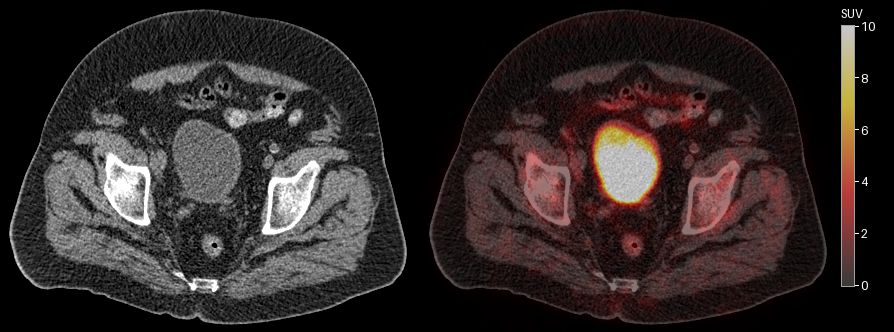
[18F]FDG PET/CT, axial view; left: CT; right: fused PET/CT.
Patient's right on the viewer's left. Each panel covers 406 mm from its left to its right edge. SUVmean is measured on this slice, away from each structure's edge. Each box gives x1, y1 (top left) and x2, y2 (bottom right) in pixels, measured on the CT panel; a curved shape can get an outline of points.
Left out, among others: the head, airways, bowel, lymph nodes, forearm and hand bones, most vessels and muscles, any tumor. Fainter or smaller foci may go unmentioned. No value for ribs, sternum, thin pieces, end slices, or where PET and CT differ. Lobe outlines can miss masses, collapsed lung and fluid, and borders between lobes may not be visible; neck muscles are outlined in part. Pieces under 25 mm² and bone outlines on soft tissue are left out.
Pelvis.
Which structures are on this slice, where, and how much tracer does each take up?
Urinary bladder, x1=173 y1=121 x2=240 y2=201, peak over SUV 10, where the scale ends. Left external iliac or femoral artery: x1=270 y1=144 x2=278 y2=152. Right external iliac or femoral artery at x1=148 y1=147 x2=152 y2=153. Left external iliac or femoral vein: x1=262 y1=154 x2=274 y2=167. Right external iliac or femoral vein at x1=150 y1=150 x2=166 y2=169. Left gluteus maximus, x1=228 y1=236 x2=363 y2=297, SUVmean about 0.7. Right gluteus maximus, outline 51,218 57,218 67,227 95,231 143,251 175,279 177,286 172,290 156,290 112,267 61,254 51,246 48,230, SUVmean about 0.7. Left gluteus medius, x1=308 y1=179 x2=367 y2=241, SUVmean about 0.9. Right gluteus medius x1=45 y1=165 x2=89 y2=224: SUVmean about 0.6. Left gluteus minimus, outline 332,171 344,179 337,198 303,232 293,234 318,198 327,174, SUVmean about 1.0. Right gluteus minimus, outline 81,165 89,171 90,178 115,215 98,209 79,189 78,168, SUVmean about 0.6. Left iliopsoas, x1=273 y1=145 x2=337 y2=173, SUVmean about 0.9. Right iliopsoas, x1=91 y1=131 x2=146 y2=164, SUVmean about 0.9. The left ilium and acetabulum are at x1=262 y1=162 x2=318 y2=234, SUVmean about 1.7. Right ilium and acetabulum x1=104 y1=153 x2=149 y2=224: SUVmean about 1.5. The sacrum is at x1=175 y1=273 x2=218 y2=290.